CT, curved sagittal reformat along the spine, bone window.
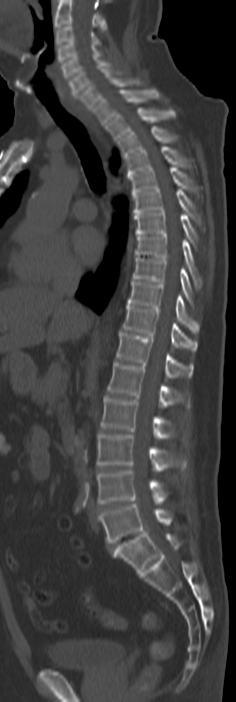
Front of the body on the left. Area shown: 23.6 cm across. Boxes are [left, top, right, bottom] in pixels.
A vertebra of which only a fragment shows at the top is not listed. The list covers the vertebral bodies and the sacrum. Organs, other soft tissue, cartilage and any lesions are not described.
Vertebral bodies, top to bottom:
C2: [55, 0, 71, 26] (only partly shown)
C3: [56, 27, 73, 41]
C4: [58, 45, 74, 59]
C5: [62, 60, 79, 74]
C6: [70, 75, 88, 91]
C7: [82, 89, 98, 106]
T1: [96, 103, 112, 121]
T2: [108, 118, 128, 137]
T3: [119, 135, 138, 152]
T4: [127, 153, 148, 172]
T5: [131, 171, 155, 190]
T6: [136, 192, 162, 212]
T7: [137, 213, 165, 233]
T8: [138, 237, 166, 257]
T9: [136, 259, 165, 281]
T10: [131, 285, 162, 307]
T11: [125, 309, 158, 332]
T12: [117, 333, 151, 362]
L1: [109, 365, 143, 394]
L2: [102, 399, 136, 428]
L3: [98, 435, 133, 464]
L4: [98, 471, 135, 502]
L5: [100, 505, 141, 541]
Sacrum and coccyx: [112, 531, 214, 692]